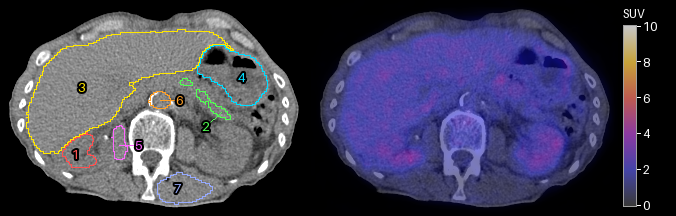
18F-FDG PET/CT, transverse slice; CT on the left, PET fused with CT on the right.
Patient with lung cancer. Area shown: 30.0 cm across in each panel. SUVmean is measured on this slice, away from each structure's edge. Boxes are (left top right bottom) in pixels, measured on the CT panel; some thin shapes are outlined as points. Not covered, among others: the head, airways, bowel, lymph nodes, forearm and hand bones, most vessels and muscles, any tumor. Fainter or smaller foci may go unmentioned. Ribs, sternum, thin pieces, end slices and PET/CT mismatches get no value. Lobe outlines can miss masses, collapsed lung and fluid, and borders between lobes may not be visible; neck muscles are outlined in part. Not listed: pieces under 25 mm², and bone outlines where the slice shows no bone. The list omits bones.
Abdomen.
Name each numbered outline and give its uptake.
1: right kidney, mean SUV 2.8, above the liver
2: pancreas
3: liver, mean SUV 2.2
4: stomach with its contents, mean SUV 1.9, similar to the liver
5: right psoas muscle, mean SUV 1.3
6: aorta, mean SUV 1.8, below the liver
7: left paraspinal muscles, mean SUV 0.7
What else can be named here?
Left kidney: (196 125 252 170); mean SUV 2.6, above the liver
IVC: (122 94 142 110)
Right paraspinal muscles: (91 172 142 198); mean SUV 0.8
Left psoas muscle: (177 128 192 161); mean SUV 1.0